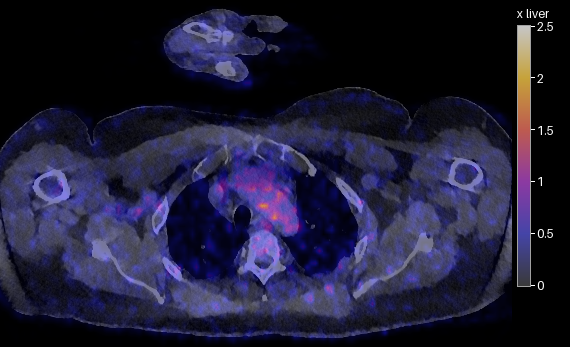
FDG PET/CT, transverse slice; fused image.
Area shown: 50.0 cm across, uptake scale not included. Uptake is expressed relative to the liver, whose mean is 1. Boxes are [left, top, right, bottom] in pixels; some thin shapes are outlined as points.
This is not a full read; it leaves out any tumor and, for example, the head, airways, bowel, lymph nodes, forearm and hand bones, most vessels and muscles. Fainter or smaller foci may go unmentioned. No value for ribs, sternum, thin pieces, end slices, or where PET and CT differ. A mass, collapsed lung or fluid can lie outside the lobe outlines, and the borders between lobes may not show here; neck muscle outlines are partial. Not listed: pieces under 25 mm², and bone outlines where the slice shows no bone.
Chest.
[{"structure": "upper lobe of the left lung", "location": "[287, 171, 360, 274]", "uptake": "about 0.2 x liver"}, {"structure": "upper lobe of the right lung", "location": "[164, 174, 248, 279]", "uptake": "about 0.2 x liver"}, {"structure": "aorta", "location": "[239, 180, 300, 236]", "uptake": "about 0.8 x liver"}, {"structure": "left paraspinal muscles", "location": "[269, 275, 300, 303]", "uptake": "about 0.3 x liver"}, {"structure": "right paraspinal muscles", "location": "[226, 275, 259, 305]", "uptake": "about 0.2 x liver"}, {"structure": "left humerus", "location": "[450, 157, 483, 188]", "uptake": "about 0.3 x liver"}, {"structure": "right humerus", "location": "[32, 168, 68, 204]", "uptake": "about 0.4 x liver"}, {"structure": "left scapula", "location": "outline 422,234 426,235 428,238 430,238 430,239 432,240 432,250 431,250 429,253 419,253 416,254 415,256 414,256 412,259 407,263 406,267 405,267 400,273 394,274 392,277 390,277 389,279 386,280 379,280 377,283 375,283 374,285 371,286 369,290 365,291 364,293 361,294 360,296 355,296 356,291 358,291 359,289 360,289 365,283 367,283 368,281 380,280 381,278 387,277 388,275 393,274 394,272 397,272 399,269 401,269 402,266 404,265 405,261 406,261 408,259 408,257 413,253 414,249 415,249 416,246 418,245 419,237 420,237"}, {"structure": "right scapula", "location": "outline 101,240 105,241 120,270 132,280 154,289 162,297 162,302 143,286 126,279 109,260 93,257 93,243", "uptake": "about 0.3 x liver"}, {"structure": "sternum", "location": "[224, 134, 286, 160]"}, {"structure": "vertebra", "location": "[249, 232, 278, 259] and [244, 263, 283, 286]", "uptake": "about 0.6 x liver"}, {"structure": "right ribs", "location": "[192, 161, 205, 180] and [152, 199, 166, 234] and [163, 258, 185, 282]"}, {"structure": "left ribs", "location": "[308, 163, 316, 175] and [337, 178, 362, 212] and [354, 238, 365, 263]"}]